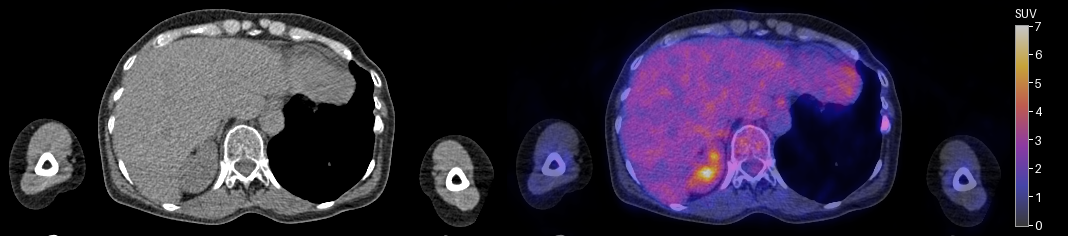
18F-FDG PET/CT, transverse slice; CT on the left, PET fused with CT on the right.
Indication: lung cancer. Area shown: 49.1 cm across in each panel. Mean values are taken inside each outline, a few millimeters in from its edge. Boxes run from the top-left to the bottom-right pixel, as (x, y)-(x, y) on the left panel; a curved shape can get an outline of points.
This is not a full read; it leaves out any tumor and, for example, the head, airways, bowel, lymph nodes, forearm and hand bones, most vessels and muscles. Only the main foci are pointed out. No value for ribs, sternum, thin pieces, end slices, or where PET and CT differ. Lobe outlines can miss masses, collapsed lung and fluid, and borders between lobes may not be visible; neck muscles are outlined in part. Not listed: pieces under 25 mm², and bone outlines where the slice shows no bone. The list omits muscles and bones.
Lower chest and upper abdomen.
Outlined structures:
Right adrenal: (215, 121)-(225, 134)
Right kidney: (178, 141)-(217, 193); mean SUV 4.3
Liver: (115, 38)-(286, 202); mean SUV 2.6
Lower lobe of the left lung: (267, 97)-(374, 202); mean SUV 0.4
Upper lobe of the left lung: (350, 61)-(372, 103)
Heart muscle: (310, 72)-(354, 105)
Left ventricle: (335, 80)-(348, 91)
Right ventricle: (293, 57)-(334, 85); mean SUV 2.3
Aorta: (259, 107)-(283, 134); mean SUV 1.9
IVC: (221, 106)-(237, 117)
On PET there is increased uptake at (187, 150)-(211, 182), in or next to the right kidney (peak above the display maximum of SUV 7).